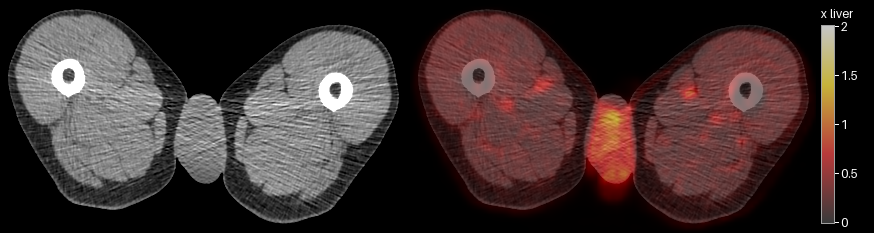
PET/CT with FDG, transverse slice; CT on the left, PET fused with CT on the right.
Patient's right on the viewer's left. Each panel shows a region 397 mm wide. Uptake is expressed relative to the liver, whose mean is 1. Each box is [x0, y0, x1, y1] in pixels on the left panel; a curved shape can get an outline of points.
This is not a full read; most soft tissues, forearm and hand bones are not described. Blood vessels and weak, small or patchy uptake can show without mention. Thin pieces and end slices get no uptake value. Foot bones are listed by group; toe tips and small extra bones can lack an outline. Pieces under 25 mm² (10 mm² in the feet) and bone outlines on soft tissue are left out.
Thigh level.
| Structure | Location | Uptake |
|---|---|---|
| left femur | [319, 72, 352, 111] | about 0.1 x liver |
| right femur | [51, 58, 84, 96] | about 0.1 x liver |
There is a focus of increased uptake between the thighs (up to 1.4 x liver), at [181, 109, 216, 159].